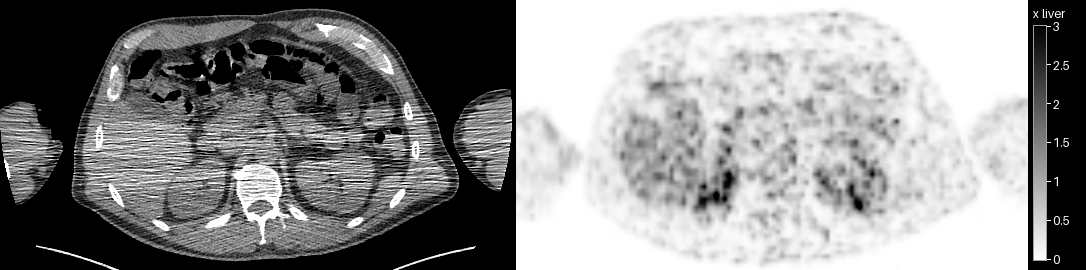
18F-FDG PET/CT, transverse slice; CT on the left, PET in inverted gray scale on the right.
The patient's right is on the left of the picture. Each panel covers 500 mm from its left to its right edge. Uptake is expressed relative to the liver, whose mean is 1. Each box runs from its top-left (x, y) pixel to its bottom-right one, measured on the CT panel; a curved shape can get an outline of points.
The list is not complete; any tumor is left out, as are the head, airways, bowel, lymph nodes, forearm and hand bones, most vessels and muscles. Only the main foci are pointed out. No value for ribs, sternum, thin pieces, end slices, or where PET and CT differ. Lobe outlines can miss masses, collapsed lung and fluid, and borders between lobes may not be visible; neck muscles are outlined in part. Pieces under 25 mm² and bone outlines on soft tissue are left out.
Abdominal level.
Anatomy and uptake:
Left adrenal: (295, 144) to (306, 146)
Gallbladder: (126, 90) to (169, 118); about 0.5 x liver
Left kidney: (296, 153) to (370, 214); about 1.3 x liver
Right kidney: (169, 161) to (225, 218); about 1.7 x liver
Liver: (104, 99) to (195, 217); mean uptake on this slice 1.0 times the whole liver's mean
Pancreas: (219, 93) to (269, 131); about 0.8 x liver
Spleen: (368, 170) to (401, 207); about 0.6 x liver
Aorta: (253, 139) to (278, 161); about 0.9 x liver
IVC: (219, 133) to (243, 154); about 0.7 x liver
Left paraspinal muscles: (268, 220) to (340, 247); about 0.3 x liver
Right paraspinal muscles: (184, 224) to (257, 249); about 0.2 x liver
Vertebra: (235, 165) to (288, 233); about 0.8 x liver
Right ribs: (107, 88) to (117, 99) and (95, 127) to (102, 147) and (109, 185) to (123, 206) and (208, 214) to (229, 226) and (154, 220) to (168, 230)
Left ribs: (381, 59) to (393, 73) and (405, 103) to (411, 119) and (412, 140) to (417, 158) and (391, 190) to (404, 207) and (289, 207) to (307, 219) and (348, 217) to (362, 226)
On PET there is increased uptake at (305, 179) to (311, 186), (332, 184) to (346, 210) and (353, 169) to (358, 177), in or next to the left kidney (brightest of these: peak above the display maximum of 3 x liver). On PET there is increased uptake at (182, 170) to (218, 207) and (184, 183) to (190, 189), in or next to the right kidney (highest among them: peak above the display maximum of 3 x liver).